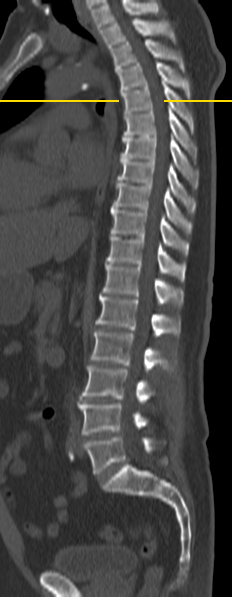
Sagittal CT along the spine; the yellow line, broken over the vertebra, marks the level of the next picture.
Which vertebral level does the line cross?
The line crosses the T5 vertebral body.
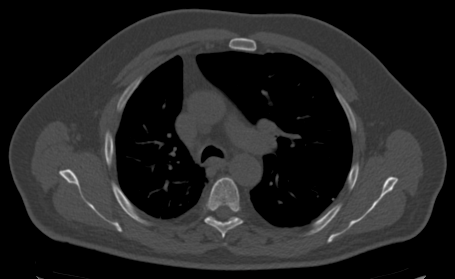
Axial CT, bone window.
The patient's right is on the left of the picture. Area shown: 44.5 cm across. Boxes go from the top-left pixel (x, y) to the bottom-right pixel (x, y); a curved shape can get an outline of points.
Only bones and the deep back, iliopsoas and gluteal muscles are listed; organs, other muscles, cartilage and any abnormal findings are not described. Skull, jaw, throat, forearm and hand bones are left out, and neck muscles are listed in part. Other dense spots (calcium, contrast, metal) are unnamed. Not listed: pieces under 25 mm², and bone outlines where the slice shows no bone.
| Structure | Location |
|---|---|
| T5 | (207, 178) to (238, 211) and (204, 216) to (243, 235) |
| left rib 3 | (336, 92) to (355, 131) |
| left rib 4 | (349, 164) to (357, 189) |
| left rib 5 | (304, 206) to (340, 235) |
| right rib 3 | (116, 78) to (140, 111) |
| right rib 4 | (106, 133) to (112, 168) |
| right rib 5 | outline (113, 184) (131, 204) (135, 214) (149, 225) (133, 219) (122, 208) (116, 199) |
| sternum | (229, 37) to (255, 51) |
| left scapula | outline (391, 176) (397, 179) (392, 189) (361, 219) (328, 241) (332, 234) (343, 230) (371, 206) (379, 196) (385, 180) |
| right scapula | outline (64, 169) (69, 169) (75, 174) (83, 196) (106, 219) (117, 222) (121, 230) (101, 217) (86, 203) (77, 186) (60, 175) (59, 172) |
| left paraspinal muscles | (229, 227) to (262, 248) |
| right paraspinal muscles | (183, 226) to (218, 245) |